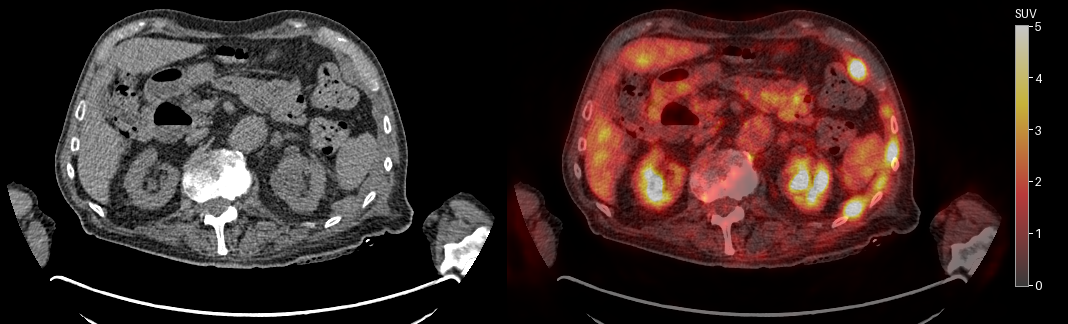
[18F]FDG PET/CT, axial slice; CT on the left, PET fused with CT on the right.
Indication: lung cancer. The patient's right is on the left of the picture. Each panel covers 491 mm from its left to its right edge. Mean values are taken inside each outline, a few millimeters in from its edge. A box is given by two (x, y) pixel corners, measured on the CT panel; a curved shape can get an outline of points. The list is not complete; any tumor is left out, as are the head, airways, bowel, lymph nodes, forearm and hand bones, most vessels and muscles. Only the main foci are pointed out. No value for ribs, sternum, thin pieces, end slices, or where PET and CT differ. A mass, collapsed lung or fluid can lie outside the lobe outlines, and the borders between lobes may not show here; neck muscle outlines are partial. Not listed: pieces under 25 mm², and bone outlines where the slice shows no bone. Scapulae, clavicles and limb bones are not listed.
Abdomen.
The gallbladder is at (97, 87)-(113, 115), SUVmean 1.4. Left kidney (271, 153)-(325, 210): SUVmean 4.4. Right kidney (124, 148)-(179, 209): SUVmean 3.1. The liver is at outline (135, 37) (180, 40) (203, 47) (191, 56) (148, 72) (134, 73) (117, 67) (113, 78) (97, 88) (97, 107) (123, 142) (116, 170) (108, 181) (108, 200) (100, 203) (84, 190) (78, 176) (78, 151) (81, 124) (87, 110) (87, 93) (114, 48), SUVmean 2.2. Pancreas (180, 93)-(203, 121): SUVmean 1.9. Spleen, (335, 133)-(377, 189), SUVmean 2.2. Stomach, (147, 62)-(214, 96), SUVmean 1.6. Aorta, (229, 116)-(265, 150), SUVmean 1.8. The inferior vena cava is at (186, 128)-(208, 143). Portal and splenic vein: (201, 101)-(213, 109). The left deep back muscles are at (228, 218)-(294, 255), SUVmean 0.7. The right deep back muscles are at (151, 224)-(214, 252), SUVmean 0.9. Right psoas: (181, 197)-(188, 209). Vertebrae (parts of two levels) (183, 164)-(250, 201) and (229, 207)-(236, 218) and outline (226, 211) (230, 211) (233, 218) (223, 224) (223, 246) (227, 248) (227, 252) (220, 253) (215, 228) (211, 224) (204, 223) (204, 218) (206, 216) (219, 218): SUVmean 1.1. The right ribs are at (75, 101)-(85, 120) and (72, 137)-(79, 150) and (67, 164)-(73, 176) and (89, 202)-(103, 215). The left ribs are at (385, 116)-(390, 132) and (385, 157)-(391, 169) and (363, 191)-(374, 206) and (326, 216)-(340, 226) and (306, 222)-(314, 226).
On PET there is increased uptake at (283, 164)-(301, 189) and (300, 170)-(320, 202), in or next to the left kidney (brightest of these: peak above SUV 5, the top of the scale). Increased uptake in or close to the right kidney lies at (137, 168)-(157, 201); peak above SUV 5, the top of the scale.
There is also increased uptake at (342, 60)-(357, 77) (peak above SUV 5, the top of the scale), outside the named organs. Uptake is also increased at (338, 201)-(354, 216) and (379, 142)-(390, 162) (highest among them: peak above SUV 5, the top of the scale).